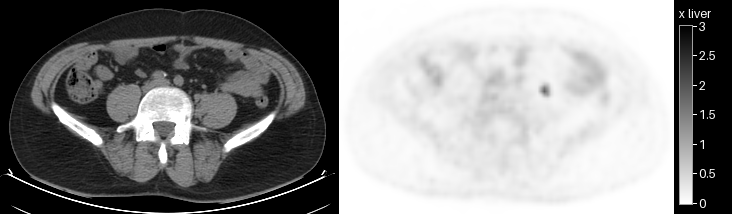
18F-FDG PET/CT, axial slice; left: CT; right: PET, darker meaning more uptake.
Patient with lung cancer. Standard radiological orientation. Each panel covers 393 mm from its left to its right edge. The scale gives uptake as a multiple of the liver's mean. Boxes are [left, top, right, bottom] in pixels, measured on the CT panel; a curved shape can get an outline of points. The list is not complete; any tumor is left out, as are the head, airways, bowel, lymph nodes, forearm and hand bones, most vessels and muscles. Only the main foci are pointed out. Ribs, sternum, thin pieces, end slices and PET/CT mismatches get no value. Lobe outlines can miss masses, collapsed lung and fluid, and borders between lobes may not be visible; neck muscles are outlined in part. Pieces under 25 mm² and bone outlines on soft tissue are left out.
Level of the iliac crests.
The left common iliac artery is at [173, 75, 183, 85]. The right common iliac artery is at [153, 71, 164, 80]. Left common iliac vein at [156, 80, 168, 85]. Right common iliac vein: [142, 81, 155, 91]. Left deep back muscles [171, 144, 222, 184]: mean uptake 0.2 times the liver's. The right deep back muscles are at [106, 140, 156, 179], mean uptake 0.3 times the liver's. Left psoas, [197, 93, 234, 126], mean uptake 0.2 times the liver's. The right psoas is at [107, 85, 140, 120], mean uptake 0.3 times the liver's. Left ilium: outline 270,115 273,115 271,121 260,133 225,150 225,144 229,140. The right ilium is at outline 54,105 91,129 101,139 101,143 94,144 63,123 54,112. Vertebrae (parts of two levels) [117, 88, 204, 143] and [144, 133, 153, 140] and [171, 135, 182, 143] and [159, 145, 166, 162]: mean uptake 0.5 times the liver's.